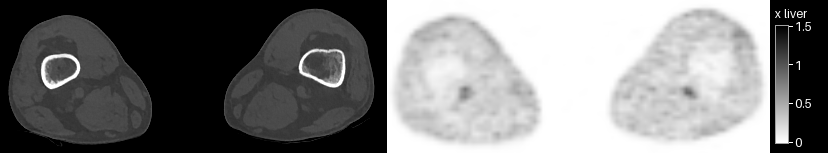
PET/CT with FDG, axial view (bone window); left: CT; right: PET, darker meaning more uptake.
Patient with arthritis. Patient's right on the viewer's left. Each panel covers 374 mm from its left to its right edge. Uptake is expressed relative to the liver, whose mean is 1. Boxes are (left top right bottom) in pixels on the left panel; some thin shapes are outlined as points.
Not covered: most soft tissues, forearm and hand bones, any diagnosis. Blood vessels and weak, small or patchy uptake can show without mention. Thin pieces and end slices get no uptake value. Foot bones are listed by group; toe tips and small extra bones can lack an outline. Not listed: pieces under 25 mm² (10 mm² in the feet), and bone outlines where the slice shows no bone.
Thigh level.
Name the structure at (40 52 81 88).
Right femur, mean uptake 0.1 times the liver's.
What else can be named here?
Left femur: (298 48 346 87); mean uptake 0.1 times the liver's